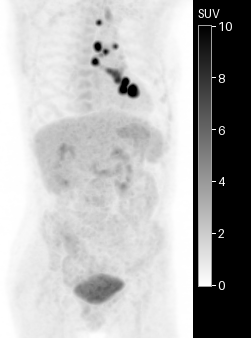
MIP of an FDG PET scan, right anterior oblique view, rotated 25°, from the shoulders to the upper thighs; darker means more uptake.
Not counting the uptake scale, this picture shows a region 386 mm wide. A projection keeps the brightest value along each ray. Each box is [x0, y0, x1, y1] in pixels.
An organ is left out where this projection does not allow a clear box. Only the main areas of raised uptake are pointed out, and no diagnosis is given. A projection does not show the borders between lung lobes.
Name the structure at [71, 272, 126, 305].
Bladder, SUV up to 6.3 here.
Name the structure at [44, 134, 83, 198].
Right kidney, SUV up to 4.5 here.
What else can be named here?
Left kidney: [104, 137, 138, 201]; SUV up to 4.5 here
Liver: [31, 112, 155, 201]; around SUV 2.2 as projected
An area of increased uptake lies in the chest, left of the midline, covering [90, 40, 140, 99]; peak above the display maximum of SUV 10. Focal uptake in the chest, near the midline, at [94, 18, 104, 27]: SUV up to 9.3 here. There is a focus of increased uptake in the lower neck or upper chest, left of the midline (SUV up to 3.8 here), at [104, 8, 112, 21].